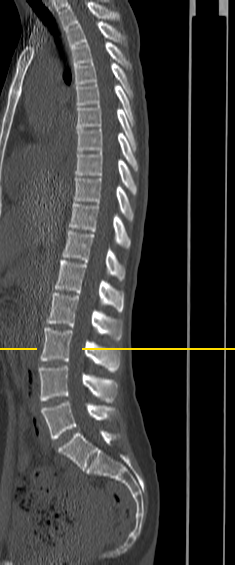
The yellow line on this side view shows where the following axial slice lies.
The line runs through the body of L3.
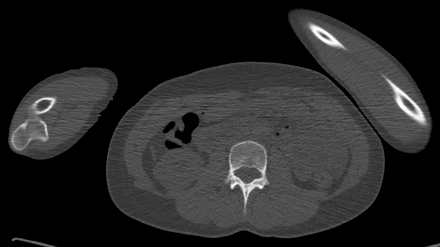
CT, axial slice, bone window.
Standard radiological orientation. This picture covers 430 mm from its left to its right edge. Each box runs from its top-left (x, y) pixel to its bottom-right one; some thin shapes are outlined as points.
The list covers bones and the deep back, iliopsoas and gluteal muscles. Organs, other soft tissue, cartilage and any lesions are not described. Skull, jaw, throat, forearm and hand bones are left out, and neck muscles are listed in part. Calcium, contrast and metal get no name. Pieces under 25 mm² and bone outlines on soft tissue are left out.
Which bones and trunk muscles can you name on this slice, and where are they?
[{"structure": "L3 vertebra", "location": "(225, 140) to (267, 213)"}, {"structure": "left deep back muscles", "location": "(250, 191) to (312, 227)"}, {"structure": "right deep back muscles", "location": "(179, 191) to (241, 225)"}, {"structure": "left psoas", "location": "(270, 149) to (289, 181)"}, {"structure": "right psoas", "location": "(201, 149) to (226, 179)"}]